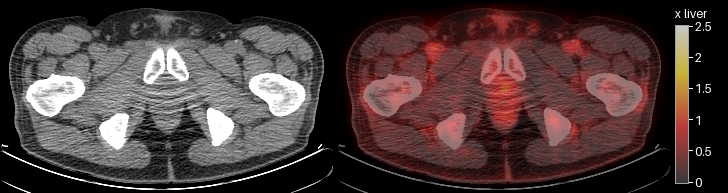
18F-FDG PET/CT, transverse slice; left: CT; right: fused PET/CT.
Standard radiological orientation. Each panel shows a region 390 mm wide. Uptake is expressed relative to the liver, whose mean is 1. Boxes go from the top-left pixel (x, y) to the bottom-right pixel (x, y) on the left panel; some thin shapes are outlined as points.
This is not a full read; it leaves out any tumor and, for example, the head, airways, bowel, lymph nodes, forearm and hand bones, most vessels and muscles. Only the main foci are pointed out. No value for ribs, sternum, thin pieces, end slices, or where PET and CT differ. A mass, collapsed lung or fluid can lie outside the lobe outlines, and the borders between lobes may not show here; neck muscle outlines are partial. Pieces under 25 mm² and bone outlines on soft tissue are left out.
Pelvic level.
| Structure | Location | Uptake |
|---|---|---|
| left gluteus maximus | (190, 120) to (298, 164) | mean uptake 0.2 times the liver's |
| right gluteus maximus | (34, 120) to (148, 167) | mean uptake 0.3 times the liver's |
| left iliopsoas | (245, 53) to (268, 71) | mean uptake 0.2 times the liver's |
| right iliopsoas | (66, 53) to (88, 73) | mean uptake 0.3 times the liver's |
| left ischium | (207, 108) to (233, 145) | mean uptake 0.5 times the liver's |
| left pubic bone | (167, 48) to (188, 82) | mean uptake 0.5 times the liver's |
| right ischium | (100, 113) to (127, 148) | mean uptake 0.5 times the liver's |
| right pubic bone | (144, 49) to (163, 83) | mean uptake 0.7 times the liver's |
| left femur | (249, 73) to (304, 116) | mean uptake 0.4 times the liver's |
| right femur | (26, 74) to (85, 116) | mean uptake 0.4 times the liver's |